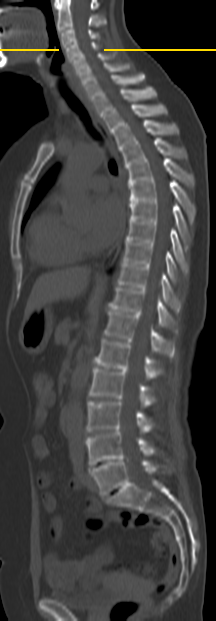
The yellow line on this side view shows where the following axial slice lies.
The line crosses the C4 vertebral body.
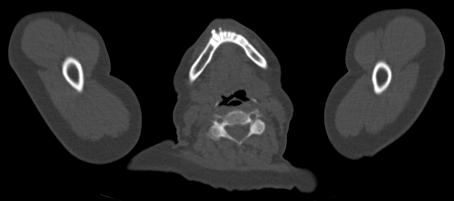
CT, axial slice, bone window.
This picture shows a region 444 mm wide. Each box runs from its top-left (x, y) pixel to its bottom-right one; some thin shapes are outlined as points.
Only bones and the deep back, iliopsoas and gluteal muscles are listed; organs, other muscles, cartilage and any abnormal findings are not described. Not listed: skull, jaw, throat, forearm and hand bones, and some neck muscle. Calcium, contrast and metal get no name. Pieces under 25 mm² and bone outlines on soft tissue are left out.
[{"structure": "C4 vertebra", "location": "(207, 109) to (265, 145)"}, {"structure": "left humerus", "location": "(372, 59) to (391, 95)"}, {"structure": "right humerus", "location": "(62, 55) to (84, 93)"}]